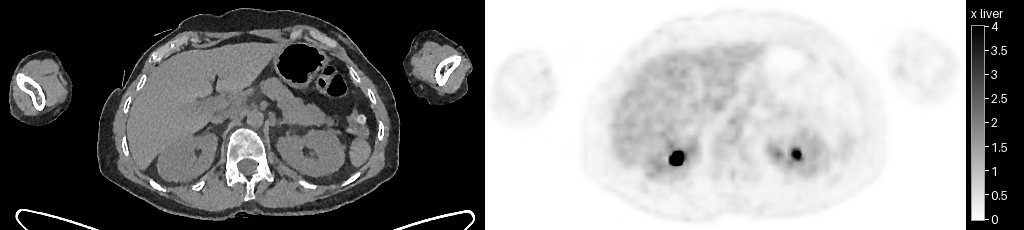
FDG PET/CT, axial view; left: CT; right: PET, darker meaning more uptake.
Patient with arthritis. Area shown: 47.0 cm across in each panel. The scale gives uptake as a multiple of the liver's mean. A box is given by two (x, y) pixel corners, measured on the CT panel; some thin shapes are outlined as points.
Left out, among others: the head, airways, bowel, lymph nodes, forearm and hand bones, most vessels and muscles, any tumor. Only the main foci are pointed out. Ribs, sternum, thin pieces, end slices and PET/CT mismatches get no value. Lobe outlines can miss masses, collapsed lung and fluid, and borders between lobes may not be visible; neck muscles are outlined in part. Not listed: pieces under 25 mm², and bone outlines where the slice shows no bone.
The slice passes through the abdomen.
Left adrenal gland: (275, 119)-(287, 124). Left kidney, (277, 129)-(345, 176), mean uptake 1.1 times the liver's. The right kidney is at (157, 134)-(216, 181), mean uptake 1.6 times the liver's. Liver (126, 42)-(285, 168): here 1.0 times the whole liver's mean. Pancreas, outline (269, 77) (281, 80) (305, 105) (317, 106) (325, 118) (333, 122) (330, 125) (327, 121) (311, 124) (288, 122) (277, 100) (260, 87) (260, 83), mean uptake 0.6 times the liver's. Spleen, (349, 140)-(370, 165), mean uptake 0.7 times the liver's. Stomach, (274, 42)-(327, 87), mean uptake 0.2 times the liver's. Aorta, (246, 110)-(264, 127), mean uptake 1.0 times the liver's. Inferior vena cava: (211, 111)-(230, 124). Portal and splenic vein: (200, 97)-(228, 109). Left deep back muscles, (258, 177)-(310, 205), mean uptake 0.2 times the liver's. The right deep back muscles are at (182, 181)-(243, 207), mean uptake 0.2 times the liver's. The left humerus is at (435, 54)-(460, 84), mean uptake 0.1 times the liver's. The right humerus is at (16, 73)-(44, 110), mean uptake 0.1 times the liver's. The vertebrae (parts of two levels) are at (223, 128)-(273, 184) and (245, 172)-(262, 201) and (235, 176)-(244, 181), mean uptake 0.8 times the liver's. Right ribs: (137, 75)-(146, 90) and (124, 97)-(130, 111) and (122, 137)-(127, 154) and (150, 180)-(164, 191) and (191, 181)-(203, 190). Left ribs: (350, 67)-(360, 80) and (368, 89)-(375, 102) and (379, 121)-(383, 139) and (342, 172)-(360, 185) and (301, 181)-(317, 188).
On PET there is increased uptake at (306, 147)-(317, 161), in or next to the left kidney (peak over 4 x liver, where the scale ends). On PET there is increased uptake at (183, 149)-(201, 166), in or next to the right kidney (peak over 4 x liver, where the scale ends).